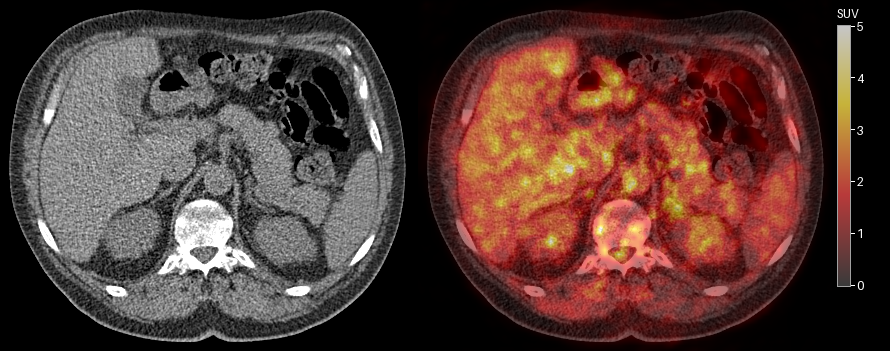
PET/CT with FDG, transverse slice; CT on the left, PET fused with CT on the right.
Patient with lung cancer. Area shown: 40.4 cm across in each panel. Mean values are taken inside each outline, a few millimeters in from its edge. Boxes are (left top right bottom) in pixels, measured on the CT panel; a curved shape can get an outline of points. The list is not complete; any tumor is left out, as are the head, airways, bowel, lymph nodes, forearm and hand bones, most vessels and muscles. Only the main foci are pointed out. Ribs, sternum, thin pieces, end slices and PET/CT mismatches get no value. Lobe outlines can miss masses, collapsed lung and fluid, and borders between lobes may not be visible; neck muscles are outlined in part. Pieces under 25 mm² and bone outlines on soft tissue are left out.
Abdomen.
Outlined structures:
Left adrenal: (244 180 265 209)
Right adrenal: (154 184 176 200)
Gallbladder: (117 75 148 117); mean SUV 2.0
Left kidney: (255 216 316 262); mean SUV 2.2
Right kidney: (104 207 160 259); mean SUV 2.3
Liver: (40 36 196 262); mean SUV 2.5
Pancreas: outline 228,104 245,107 255,118 273,126 274,134 288,153 293,178 291,186 310,184 322,190 328,198 324,208 317,212 298,211 272,200 264,189 263,170 246,143 231,126 214,123 218,112; mean SUV 2.2
Spleen: (325 152 377 266); mean SUV 1.8
Stomach with its contents: (154 69 211 103); mean SUV 2.0; in or next to it: SUV up to 4.7 here
Aorta: (203 164 231 194); mean SUV 2.8
IVC: (163 150 196 180); mean SUV 2.4
Portal or splenic vein: (151 118 214 137) and (252 160 265 191); mean SUV 1.7
Left paraspinal muscles: (214 272 287 317); mean SUV 1.1
Right paraspinal muscles: (126 275 200 316); mean SUV 1.5
Vertebrae (parts of two levels): (188 200 219 208) and (175 218 236 274); mean SUV 2.3
Right ribs: (44 110 53 119) and (38 220 56 249) and (158 252 180 273) and (106 286 125 294)
Left ribs: (360 87 365 95) and (369 118 380 149) and (351 235 373 263) and (230 249 254 266) and (288 287 310 294)
Increased uptake in or close to the right kidney lies at (130 237 135 244); peak above the display maximum of SUV 5.